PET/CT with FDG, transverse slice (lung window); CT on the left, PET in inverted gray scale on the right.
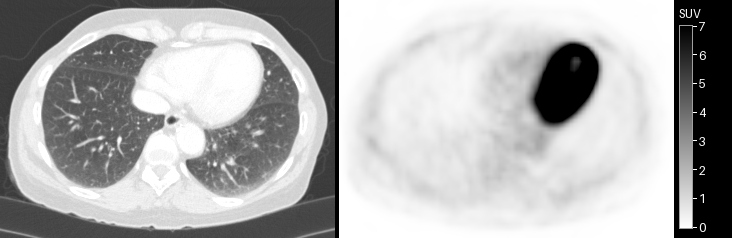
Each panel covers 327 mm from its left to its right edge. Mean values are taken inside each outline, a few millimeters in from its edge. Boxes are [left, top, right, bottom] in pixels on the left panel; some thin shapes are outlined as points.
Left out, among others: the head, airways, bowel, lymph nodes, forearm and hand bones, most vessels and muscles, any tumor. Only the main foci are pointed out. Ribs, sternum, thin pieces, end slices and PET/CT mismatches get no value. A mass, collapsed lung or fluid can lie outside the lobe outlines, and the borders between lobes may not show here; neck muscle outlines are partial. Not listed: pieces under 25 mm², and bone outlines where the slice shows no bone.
Thoracic level.
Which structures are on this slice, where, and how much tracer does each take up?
Lower lobe of the left lung, [187, 100, 298, 196], mean SUV 0.6. Lower lobe of the right lung [42, 67, 164, 187]: mean SUV 0.5. Middle lobe of the right lung [59, 34, 155, 76]: mean SUV 0.5. The upper lobe of the left lung is at [251, 44, 298, 104], mean SUV 0.6. Heart muscle outline 231,44 247,45 260,57 260,86 243,113 229,121 216,123 197,113 190,96 214,56: above the display maximum of SUV 7. Right atrium at [147, 73, 166, 92]. The left ventricle is at [205, 50, 253, 109], above the display maximum of SUV 7. Right ventricle, [156, 44, 226, 98], mean SUV 1.9. The aorta is at [176, 124, 204, 155], mean SUV 1.9. The IVC is at [133, 90, 169, 112], mean SUV 1.0. Left paraspinal muscles, [164, 184, 210, 210], mean SUV 0.8. Right paraspinal muscles, [107, 182, 153, 207], mean SUV 0.9. The vertebrae (parts of two levels) are at [151, 134, 172, 144] and [144, 168, 155, 176] and [165, 170, 178, 176] and [142, 176, 178, 193]. Right ribs at [68, 33, 95, 52] and [39, 67, 50, 86] and [34, 104, 39, 124] and [39, 144, 50, 166] and [71, 188, 98, 198]. Left ribs at [256, 33, 273, 49] and [293, 71, 304, 92] and [299, 113, 306, 133] and [274, 159, 292, 180] and [180, 164, 187, 176] and [213, 197, 240, 206].